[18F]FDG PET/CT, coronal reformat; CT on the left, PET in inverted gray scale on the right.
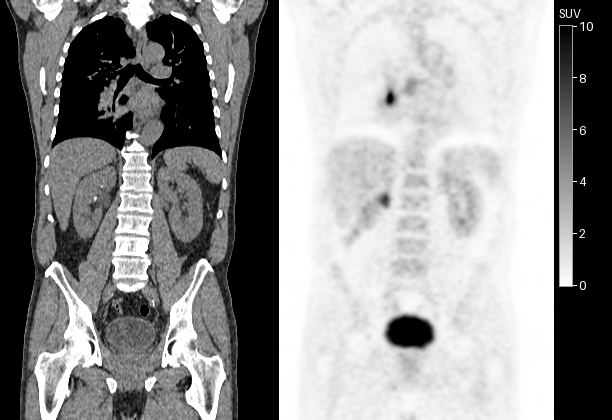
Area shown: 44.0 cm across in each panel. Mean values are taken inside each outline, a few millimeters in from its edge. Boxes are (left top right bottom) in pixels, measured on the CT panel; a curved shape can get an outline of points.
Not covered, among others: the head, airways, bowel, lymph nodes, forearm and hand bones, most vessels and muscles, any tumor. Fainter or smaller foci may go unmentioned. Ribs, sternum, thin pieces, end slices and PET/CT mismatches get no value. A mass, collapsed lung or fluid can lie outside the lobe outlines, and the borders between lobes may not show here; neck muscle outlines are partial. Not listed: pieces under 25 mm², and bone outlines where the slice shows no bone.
The plane lies in the middle of the trunk.
| Structure | Location | Uptake |
|---|---|---|
| right adrenal gland | (113 156 116 162) | - |
| urinary bladder | (105 321 153 350) | peak over SUV 10, where the scale ends |
| left kidney | (157 167 201 241) | SUVmean about 2.4, above the liver |
| right kidney | (73 165 115 237) | SUVmean about 2.1, above the liver |
| liver | (48 137 115 230) | SUVmean about 1.8 |
| left lower lobe | (152 90 221 156) | SUVmean about 0.6, well below the liver |
| right lower lobe | (52 88 131 149) | SUVmean about 0.6, well below the liver |
| left upper lobe | (146 15 211 98) | SUVmean about 0.6, well below the liver |
| right upper lobe | (60 17 134 91) | SUVmean about 0.6, well below the liver |
| spleen | (163 146 221 183) | SUVmean about 1.7, similar to the liver |
| left atrium | (131 92 154 113) | SUVmean about 1.5, below the liver |
| aorta | (141 120 163 143) and (147 45 164 61) | SUVmean about 1.4, below the liver |
| left iliac vein | (142 285 157 301) | SUVmean about 1.2, below the liver |
| right iliac vein | (104 285 113 301) | - |
| pulmonary artery | (152 66 169 78) | SUVmean about 1.8, similar to the liver |
| left gluteus medius | (199 272 226 350) | SUVmean about 0.7 |
| right gluteus medius | (29 277 57 353) | SUVmean about 0.7 |
| left gluteus minimus | (191 298 211 351) | SUVmean about 0.8 |
| right gluteus minimus | (44 291 69 348) | SUVmean about 0.8 |
| left iliopsoas | (151 195 192 305) | SUVmean about 0.7 |
| right iliopsoas | outline 115,195 117,195 118,203 114,212 115,226 112,234 113,245 109,255 109,267 94,306 88,306 71,286 64,273 64,268 67,268 76,279 81,276 81,266 90,252 93,238 | SUVmean about 0.7 |
| left ilium and acetabulum | outline 199,259 205,259 211,266 211,271 208,269 202,277 190,304 190,320 192,329 195,332 195,338 180,342 173,348 169,347 169,353 171,354 172,352 179,365 162,366 166,334 170,327 170,307 187,290 194,275 196,262 | SUVmean about 1.1 |
| left inferior pubic (ischiopubic) ramus and ischium | (145 377 155 391) | SUVmean about 1.5 |
| right ilium and acetabulum | outline 53,261 61,264 61,269 68,284 90,311 90,321 96,337 101,365 96,365 95,363 87,365 85,362 88,356 93,353 93,349 91,348 90,350 84,342 77,338 66,338 64,335 70,321 70,307 60,285 51,275 46,275 46,270 | SUVmean about 1.1 |
| right inferior pubic (ischiopubic) ramus | (107 379 115 393) | - |
| sacrum | (116 281 144 291) | - |
| left femur | (172 337 224 419) | SUVmean about 0.9 |
| right femur | (35 337 90 419) | SUVmean about 0.8 |
| left humerus | (212 0 242 14) | SUVmean about 0.5 |
| right humerus | (32 0 61 12) | SUVmean about 0.5 |
| left scapula | (224 64 233 102) and (213 9 229 23) and (196 0 200 1) | SUVmean about 1.1 |
| right scapula | (45 7 60 20) and (40 67 44 93) and (73 0 77 1) | SUVmean about 1.1 |
| vertebrae (parts of 10 levels) | (119 0 125 3) and (127 0 153 6) and (127 4 148 20) and (130 19 145 29) and (125 135 143 149) and (121 152 150 170) and (121 172 151 190) and (118 193 151 211) and (115 214 150 233) and (113 236 147 256) and (112 257 148 278) | SUVmean about 2.2 |
| right ribs | (91 13 106 21) and (73 26 80 35) and (63 43 68 51) and (60 58 63 65) and (57 73 61 81) and (55 88 59 96) and (54 105 58 115) and (51 127 55 138) and (45 156 47 166) and (45 184 47 194) and (48 214 52 220) | - |
| left ribs | (170 11 184 20) and (193 24 200 33) and (203 43 208 51) and (206 56 210 63) and (209 71 212 78) and (212 88 215 96) and (213 107 218 117) and (215 126 219 136) and (222 150 226 162) and (222 178 225 188) and (217 210 221 216) | - |
On PET there is increased uptake at (180 219 184 224), in or next to the left kidney (peak SUV 4.5 in this picture). On PET there is increased uptake at (98 193 110 207), in or next to the right kidney (peak SUV 7.8 in this picture).
There is a focus of increased uptake in the chest, right of the midline, next to the right lower lobe and the right upper lobe (peak over SUV 10, where the scale ends), at (101 82 119 108). There is a focus of increased uptake in the chest, near the midline (peak SUV 4.4 in this picture), at (121 77 145 95).